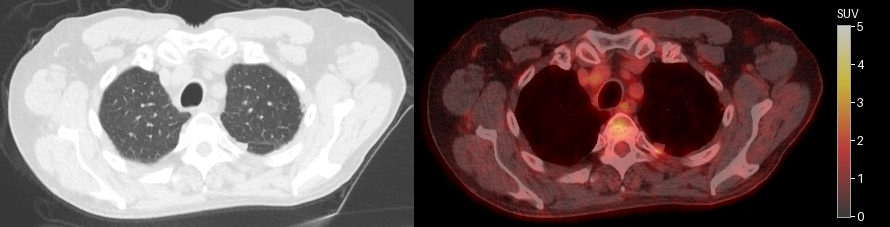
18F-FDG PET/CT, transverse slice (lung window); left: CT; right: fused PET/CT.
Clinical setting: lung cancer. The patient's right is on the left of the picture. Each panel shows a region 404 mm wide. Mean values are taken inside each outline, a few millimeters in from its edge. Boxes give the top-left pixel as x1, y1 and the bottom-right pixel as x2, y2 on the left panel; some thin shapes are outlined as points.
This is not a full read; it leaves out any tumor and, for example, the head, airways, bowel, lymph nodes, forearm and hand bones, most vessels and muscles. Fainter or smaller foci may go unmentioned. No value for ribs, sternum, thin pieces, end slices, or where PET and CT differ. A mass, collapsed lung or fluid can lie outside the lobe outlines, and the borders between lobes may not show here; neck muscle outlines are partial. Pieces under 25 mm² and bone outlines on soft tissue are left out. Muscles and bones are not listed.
The slice passes through the chest.
| Structure | Location | Uptake |
|---|---|---|
| left lower lobe | x1=248 y1=143 x2=281 y2=154 | - |
| left upper lobe | x1=220 y1=63 x2=302 y2=145 | SUVmean 0.4 |
| right upper lobe | x1=98 y1=66 x2=190 y2=164 | SUVmean 0.5 |